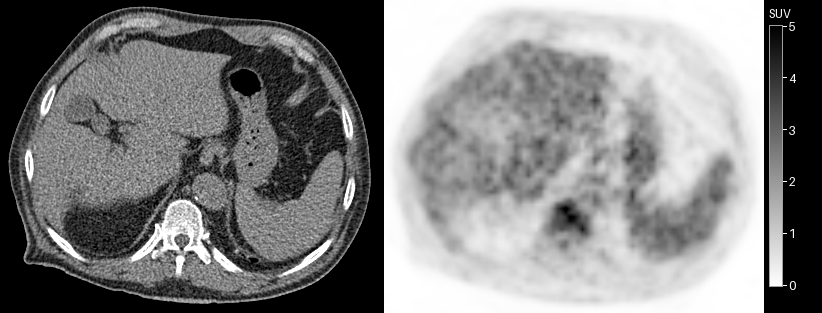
FDG PET/CT, axial slice; CT on the left, PET in inverted gray scale on the right.
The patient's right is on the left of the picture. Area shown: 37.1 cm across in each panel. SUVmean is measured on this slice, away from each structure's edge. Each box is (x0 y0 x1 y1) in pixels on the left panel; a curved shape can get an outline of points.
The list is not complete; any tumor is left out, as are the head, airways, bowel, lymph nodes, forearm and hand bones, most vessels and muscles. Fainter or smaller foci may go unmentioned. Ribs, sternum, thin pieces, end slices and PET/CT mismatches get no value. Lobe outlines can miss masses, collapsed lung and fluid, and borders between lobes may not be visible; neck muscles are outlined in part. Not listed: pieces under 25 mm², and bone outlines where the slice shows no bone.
Abdomen.
Gallbladder, (66 95 108 132), SUVmean 1.7. The liver is at (33 39 229 228), SUVmean 2.3. Spleen, (235 150 342 260), SUVmean 2.5. The stomach is at (226 67 277 188), SUVmean 2.1; in or next to it: peak SUV 4.1 in this picture. Aorta (192 173 226 209): SUVmean 2.1. Inferior vena cava: (159 152 180 171). Left deep back muscles (184 256 242 289): SUVmean 0.9. The right deep back muscles are at (126 255 174 279), SUVmean 0.9. Vertebrae (parts of two levels) (152 201 209 263) and (176 256 183 272): SUVmean 2.8 away from the focus. Right ribs at (41 86 55 112) and (26 149 32 178) and outline 156,225 161,230 160,240 149,252 137,259 129,260 130,256 134,255 149,241 155,232 and (47 227 81 259). The left ribs are at (341 106 351 137) and (344 178 354 208) and (203 232 209 243) and (283 240 331 274) and (211 248 242 271).
There is a focus of increased uptake in the spine (peak above SUV 5, the top of the scale), at (175 205 193 223).